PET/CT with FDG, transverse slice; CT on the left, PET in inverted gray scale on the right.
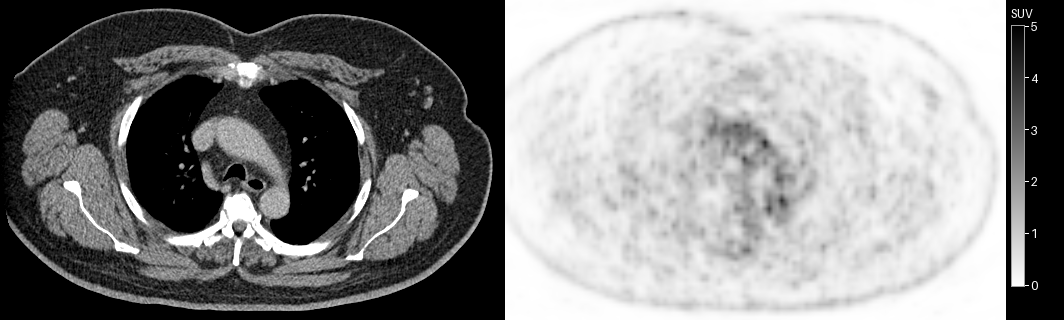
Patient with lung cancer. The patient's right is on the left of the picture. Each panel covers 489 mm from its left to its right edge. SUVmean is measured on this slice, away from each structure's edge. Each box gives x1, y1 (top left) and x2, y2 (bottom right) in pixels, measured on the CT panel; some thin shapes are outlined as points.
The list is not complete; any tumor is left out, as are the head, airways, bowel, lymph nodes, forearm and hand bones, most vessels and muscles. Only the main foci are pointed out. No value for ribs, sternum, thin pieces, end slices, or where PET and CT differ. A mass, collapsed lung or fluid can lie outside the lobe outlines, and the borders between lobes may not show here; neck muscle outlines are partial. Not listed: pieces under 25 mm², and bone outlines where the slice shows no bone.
Thoracic level.
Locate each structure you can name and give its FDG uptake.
Left lower lobe, x1=271 y1=215 x2=330 y2=243, SUVmean 0.8. Left upper lobe, x1=261 y1=81 x2=357 y2=224, SUVmean 0.7. Right upper lobe, x1=127 y1=76 x2=220 y2=231, SUVmean 0.8. The aorta is at outline 224,118 239,119 250,125 273,152 290,193 287,214 271,218 261,211 260,196 278,183 277,178 256,161 224,151 217,137 218,124, SUVmean 2.3. Left deep back muscles x1=241 y1=241 x2=274 y2=268: SUVmean 1.0. Right deep back muscles x1=198 y1=239 x2=233 y2=264: SUVmean 1.3. Left scapula at outline 408,189 416,191 417,195 406,203 396,222 367,244 361,258 348,258 358,253 373,236 397,217 401,209 403,193. The right scapula is at outline 67,181 78,183 82,204 93,220 119,242 128,244 137,251 117,249 111,237 98,228 82,210 78,197 64,186. The sternum is at x1=233 y1=63 x2=259 y2=86. Vertebrae (parts of two levels): x1=224 y1=195 x2=256 y2=220 and x1=223 y1=221 x2=233 y2=235 and x1=244 y1=225 x2=253 y2=235 and x1=204 y1=236 x2=219 y2=244 and x1=234 y1=239 x2=242 y2=264 and x1=257 y1=239 x2=270 y2=249. The right ribs are at outline 138,98 140,98 139,104 131,119 125,140 118,144 121,122 127,110 and x1=121 y1=185 x2=146 y2=223 and outline 222,212 225,216 224,224 199,244 171,241 212,227 219,221. Left ribs at x1=345 y1=104 x2=364 y2=143 and x1=349 y1=181 x2=370 y2=221 and outline 257,216 260,226 284,244 327,244 311,254 278,252 253,227.